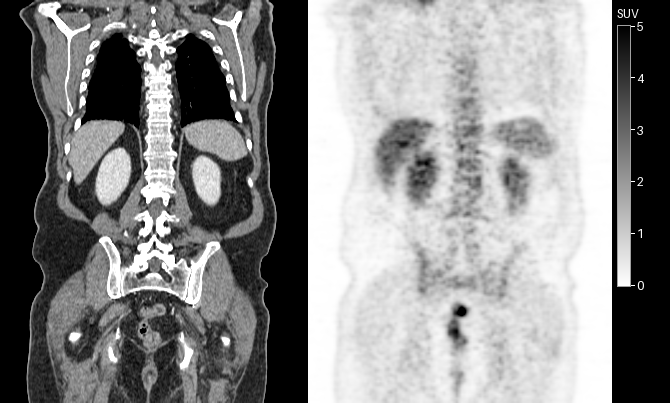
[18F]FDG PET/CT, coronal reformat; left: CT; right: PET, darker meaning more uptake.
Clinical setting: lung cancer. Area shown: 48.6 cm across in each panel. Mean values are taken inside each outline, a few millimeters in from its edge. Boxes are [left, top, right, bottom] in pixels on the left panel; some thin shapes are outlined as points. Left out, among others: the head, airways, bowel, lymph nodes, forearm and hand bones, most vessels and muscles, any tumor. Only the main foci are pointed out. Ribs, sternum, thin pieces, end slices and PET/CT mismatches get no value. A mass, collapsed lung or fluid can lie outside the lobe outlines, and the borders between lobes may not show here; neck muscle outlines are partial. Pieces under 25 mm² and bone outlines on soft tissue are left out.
The plane lies in the back part of the trunk.
The left kidney is at [192, 156, 219, 203], mean SUV 2.8. Right kidney [96, 148, 130, 203]: mean SUV 3.2. The liver is at [68, 122, 124, 183], mean SUV 3.0. Lower lobe of the left lung [176, 36, 236, 126]: mean SUV 0.6. The lower lobe of the right lung is at [82, 41, 140, 126], mean SUV 0.7. The upper lobe of the right lung is at [98, 34, 125, 53]. The spleen is at [185, 122, 246, 160], mean SUV 2.1. Left paraspinal muscles [157, 4, 175, 35] and [167, 234, 183, 243]: mean SUV 0.9. The right paraspinal muscles are at [129, 6, 150, 35], mean SUV 1.1. The left gluteus maximus is at [232, 300, 254, 353] and [208, 379, 228, 402], mean SUV 0.7. The right gluteus maximus is at [49, 272, 81, 338] and [56, 343, 95, 402], mean SUV 0.7. Left gluteus medius, [201, 251, 245, 321], mean SUV 0.7. Right gluteus medius, [86, 242, 108, 299], mean SUV 0.7. Left psoas muscle [173, 184, 189, 220]: mean SUV 0.9. Right psoas muscle [121, 176, 142, 222]: mean SUV 0.8. The left iliac bone is at outline 208,242 218,242 219,246 203,264 199,297 196,303 192,305 185,301 190,274 192,273 190,266 192,261 199,260, mean SUV 1.7. Left pelvic bone: outline 181,332 185,344 189,349 191,349 189,361 187,366 184,368 180,368 179,365 183,361 185,355 185,347 178,338. Right iliac bone [100, 236, 120, 297]: mean SUV 2.0. The right ischium is at [108, 347, 116, 361]. The right pelvic bone is at [115, 330, 118, 338]. Sacrum [120, 259, 189, 299]: mean SUV 1.7. The left femur is at [222, 337, 228, 346]. Right femur at [70, 332, 78, 342]. Left scapula outline 236,11 240,11 240,20 236,24 235,35 243,67 244,100 241,96 243,89 242,69 233,32 227,25 217,23 219,21 230,21: mean SUV 0.5. Right scapula outline 44,2 58,2 59,6 55,14 70,30 87,26 83,31 78,31 71,36 69,41 69,70 66,93 72,109 70,115 68,115 67,97 65,95 68,41 67,37 57,27 56,22 50,16 44,16 40,12 39,6: mean SUV 0.8. Vertebrae (parts of 17 levels), [151, 7, 154, 12] and [151, 21, 154, 25] and [133, 24, 135, 27] and [149, 30, 158, 38] and [137, 34, 172, 48] and [145, 49, 150, 59] and [161, 49, 163, 57] and [147, 64, 166, 80] and [148, 79, 168, 93] and [147, 96, 170, 108] and [147, 109, 170, 121] and [145, 124, 171, 138] and [143, 141, 172, 155] and [145, 156, 174, 173] and [143, 174, 174, 192] and [142, 191, 168, 205] and [134, 210, 151, 235] and outline 162,210 169,216 177,217 178,220 167,220 165,218 161,223 164,229 163,235 159,235 159,232 156,230 156,221 157,217 161,216 and [164, 227, 169, 233] and [138, 229, 142, 237] and [124, 231, 127, 235] and outline 153,234 161,244 165,244 167,246 166,252 164,252 163,248 159,248 155,241 150,244 146,252 142,252 142,244 146,244 and [168, 244, 171, 250] and [137, 246, 140, 250] and [137, 249, 171, 261], mean SUV 2.2. The right ribs are at [104, 22, 124, 31] and [129, 36, 135, 42] and [90, 41, 97, 50] and [137, 49, 144, 55] and [85, 54, 93, 65] and [143, 62, 147, 70] and [82, 69, 88, 78] and [145, 77, 147, 85] and [80, 82, 85, 93] and [80, 97, 84, 108] and [75, 118, 80, 130] and [65, 144, 69, 155] and [67, 172, 69, 179]. Left ribs at [173, 30, 187, 38] and [201, 30, 213, 40] and [166, 47, 174, 53] and [213, 47, 222, 53] and [165, 60, 170, 68] and [222, 60, 228, 70] and [168, 75, 169, 81] and [226, 75, 232, 83] and [230, 90, 235, 100] and [236, 112, 240, 121] and [247, 141, 251, 149] and [249, 178, 252, 186].
On PET there is increased uptake at [109, 159, 120, 164], in or next to the right kidney (peak above the display maximum of SUV 5).
There is increased uptake outside the named organs at [147, 306, 157, 316] (peak above the display maximum of SUV 5).